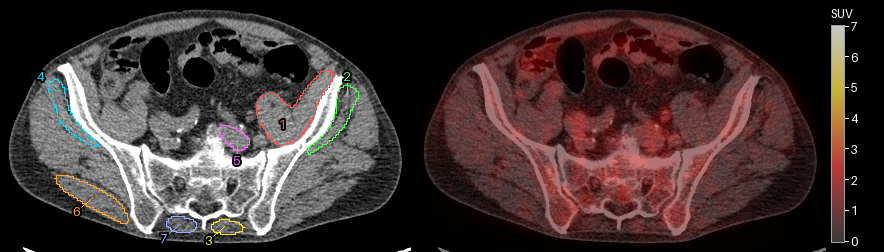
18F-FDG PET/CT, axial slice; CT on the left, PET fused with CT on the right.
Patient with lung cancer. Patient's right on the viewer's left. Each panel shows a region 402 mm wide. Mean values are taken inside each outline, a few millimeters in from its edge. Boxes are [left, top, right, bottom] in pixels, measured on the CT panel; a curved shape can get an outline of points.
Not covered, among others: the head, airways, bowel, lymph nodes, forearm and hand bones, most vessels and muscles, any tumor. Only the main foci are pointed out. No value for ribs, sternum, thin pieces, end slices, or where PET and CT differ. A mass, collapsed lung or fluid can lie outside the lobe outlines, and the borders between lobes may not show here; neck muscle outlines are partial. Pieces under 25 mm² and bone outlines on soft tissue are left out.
Pelvis.
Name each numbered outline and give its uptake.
1: left iliopsoas, SUVmean 0.8
2: left gluteus minimus, SUVmean 0.8
3: left deep back muscles, SUVmean 0.9
4: right gluteus minimus, SUVmean 0.8
5: left iliac vein, SUVmean 1.6
6: right gluteus maximus, SUVmean 0.6
7: right deep back muscles, SUVmean 0.7
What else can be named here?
Left iliac artery: [254, 133, 264, 143]
Right iliac artery: [160, 107, 198, 130] and [133, 81, 147, 95]
Right iliac vein: [150, 116, 169, 138]; SUVmean 1.6
Left gluteus maximus: outline 337,179 352,179 352,187 346,194 287,226 279,223 285,208; SUVmean 0.6
Left gluteus medius: outline 362,96 369,102 373,118 373,141 366,150 367,163 353,171 325,175 298,194 280,201 283,185 303,161 350,127 357,101; SUVmean 0.6
Right gluteus medius: outline 42,91 47,95 62,129 115,167 122,182 121,194 82,172 56,169 40,158 31,135 31,105; SUVmean 0.7
Right iliopsoas: [80, 73, 145, 140]; SUVmean 0.9
Left ilium: outline 336,75 342,76 342,81 336,91 332,120 293,162 279,187 273,205 275,217 269,231 257,234 248,215 262,195 266,153 290,144 305,132 316,114 320,99; SUVmean 1.3
Right ilium: outline 63,64 72,67 93,120 109,135 139,148 139,161 147,182 145,191 159,212 149,234 143,232 131,217 128,188 116,159 74,117 68,82 59,70; SUVmean 1.3
Sacrum: [143, 138, 265, 227]; SUVmean 1.4